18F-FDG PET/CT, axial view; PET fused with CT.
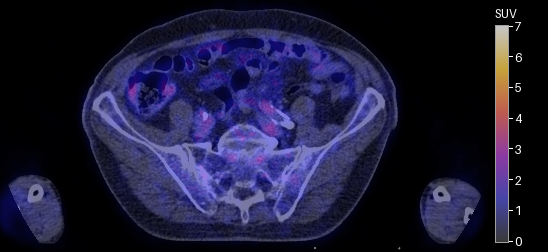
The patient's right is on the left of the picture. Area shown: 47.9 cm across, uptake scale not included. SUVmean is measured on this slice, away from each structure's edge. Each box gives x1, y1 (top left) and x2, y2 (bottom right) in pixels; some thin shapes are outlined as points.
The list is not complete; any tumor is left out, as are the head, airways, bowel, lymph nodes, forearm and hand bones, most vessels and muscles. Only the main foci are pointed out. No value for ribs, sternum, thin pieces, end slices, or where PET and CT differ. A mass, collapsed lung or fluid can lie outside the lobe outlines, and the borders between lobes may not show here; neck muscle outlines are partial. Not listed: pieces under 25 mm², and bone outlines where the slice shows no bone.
The slice passes through the pelvis.
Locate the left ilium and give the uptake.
Outline 366,87 375,89 382,96 384,103 381,108 364,125 337,140 321,156 293,211 284,220 279,220 274,206 285,176 299,160 303,146 322,146 344,130 356,114; SUVmean about 1.3.
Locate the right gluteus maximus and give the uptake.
Outline 122,167 155,189 185,201 193,209 194,220 180,222 149,208 129,185; SUVmean about 0.6.
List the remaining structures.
Right iliac artery: x1=194 y1=112 x2=207 y2=123
Left iliopsoas: x1=291 y1=98 x2=359 y2=143; SUVmean about 0.8
Sacrum: x1=186 y1=122 x2=301 y2=222; SUVmean about 1.3
Left iliac vein: x1=259 y1=115 x2=284 y2=137
Left gluteus maximus: x1=297 y1=176 x2=345 y2=220; SUVmean about 0.6
Left deep back muscles: x1=252 y1=206 x2=271 y2=223; SUVmean about 0.7
Right gluteus medius: outline 97,124 113,130 135,149 150,156 170,175 173,185 168,188 157,185 126,165 100,137; SUVmean about 0.6
Right deep back muscles: x1=215 y1=204 x2=238 y2=222; SUVmean about 0.8
Right ilium: outline 108,90 117,108 138,133 160,146 181,146 204,186 204,209 208,212 194,205 162,159 148,146 118,131 94,109 95,98; SUVmean about 1.2
Right iliopsoas: x1=123 y1=101 x2=193 y2=145; SUVmean about 0.7
Left gluteus medius: outline 376,116 381,116 382,125 375,140 330,182 309,185 323,159 361,132; SUVmean about 0.6
Right iliac vein: x1=195 y1=122 x2=208 y2=137
Left iliac artery: x1=265 y1=106 x2=293 y2=128